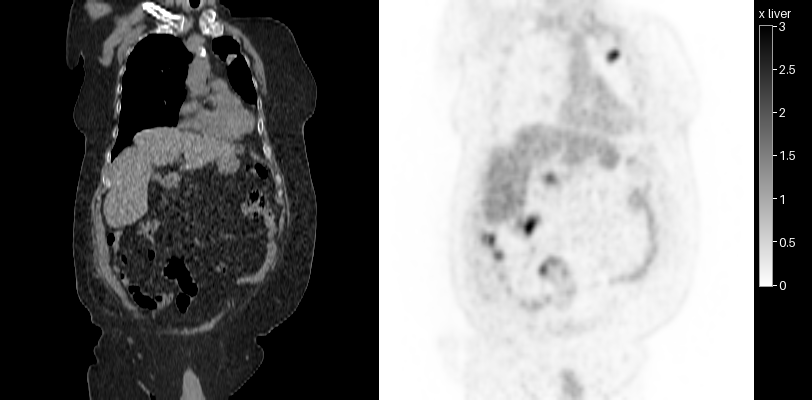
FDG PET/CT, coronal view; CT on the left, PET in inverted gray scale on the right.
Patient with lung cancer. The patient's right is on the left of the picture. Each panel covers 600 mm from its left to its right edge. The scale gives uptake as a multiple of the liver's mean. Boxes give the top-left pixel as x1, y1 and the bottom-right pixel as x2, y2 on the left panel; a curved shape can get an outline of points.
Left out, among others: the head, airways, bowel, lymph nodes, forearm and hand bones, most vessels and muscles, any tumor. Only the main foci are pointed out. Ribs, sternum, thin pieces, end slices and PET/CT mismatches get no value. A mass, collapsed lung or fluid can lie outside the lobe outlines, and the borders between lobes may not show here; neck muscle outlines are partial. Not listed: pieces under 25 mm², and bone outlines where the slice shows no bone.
The plane lies in the front part of the trunk.
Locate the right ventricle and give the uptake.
At x1=196 y1=87 x2=244 y2=140; mean uptake 0.7 times the liver's.
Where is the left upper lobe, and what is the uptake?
At x1=228 y1=56 x2=256 y2=102 and x1=212 y1=37 x2=238 y2=58; mean uptake 0.2 times the liver's.
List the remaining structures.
Pulmonary artery: x1=212 y1=81 x2=222 y2=86
Stomach: x1=217 y1=153 x2=239 y2=174 and x1=170 y1=178 x2=178 y2=186; mean uptake 0.9 times the liver's
Left clavicle: x1=204 y1=12 x2=214 y2=24
Pancreas: x1=185 y1=178 x2=189 y2=180
Portal and splenic vein: x1=177 y1=156 x2=180 y2=158
Left ribs: x1=253 y1=78 x2=257 y2=86 and x1=258 y1=119 x2=262 y2=133 and x1=264 y1=144 x2=268 y2=149
Right thyroid lobe: x1=179 y1=0 x2=189 y2=11
Right atrium: x1=178 y1=94 x2=200 y2=127; mean uptake 0.7 times the liver's
Right clavicle: x1=143 y1=3 x2=184 y2=30; mean uptake 0.6 times the liver's
Myocardium: x1=230 y1=112 x2=254 y2=133
Right upper lobe: x1=123 y1=34 x2=191 y2=90; mean uptake 0.2 times the liver's
Sternum: x1=201 y1=22 x2=213 y2=33
Right middle lobe: x1=119 y1=84 x2=184 y2=130; mean uptake 0.2 times the liver's
Gallbladder: x1=155 y1=175 x2=159 y2=177
Aorta: x1=185 y1=50 x2=209 y2=93; mean uptake 0.8 times the liver's
Right ribs: x1=156 y1=28 x2=161 y2=30 and x1=117 y1=84 x2=121 y2=93 and x1=116 y1=103 x2=120 y2=111 and x1=108 y1=153 x2=110 y2=161 and x1=103 y1=178 x2=106 y2=180
Liver: x1=103 y1=128 x2=238 y2=227; here 1.0 times the whole liver's mean
Right lower lobe: x1=111 y1=131 x2=135 y2=158
Focal uptake in the left lung field, in or next to the left upper lobe, at x1=229 y1=50 x2=239 y2=61: peak uptake 2.6 times the liver's mean.
Further areas of uptake in the abdomen or pelvis: x1=146 y1=219 x2=155 y2=233 and x1=111 y1=237 x2=113 y2=243; brightest of these: peak over 3 x liver, where the scale ends.